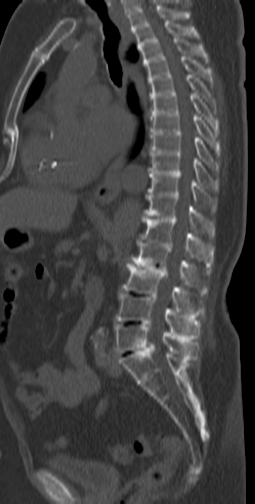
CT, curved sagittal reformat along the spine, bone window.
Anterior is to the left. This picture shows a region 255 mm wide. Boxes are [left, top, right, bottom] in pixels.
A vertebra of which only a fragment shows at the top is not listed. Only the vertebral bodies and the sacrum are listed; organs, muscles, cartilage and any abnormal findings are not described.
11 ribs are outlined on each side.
Numbering runs down from C1 and counts 12 vertebrae as thoracic, with or without ribs. That leaves four lumbar vertebrae above the sacrum. Such a spine can be numbered in other ways too.
Vertebral levels from the top down:
C7: [125, 0, 140, 9] (only partly shown)
T1: [130, 11, 145, 26]
T2: [136, 26, 153, 43]
T3: [141, 42, 161, 60]
T4: [149, 60, 167, 77]
T5: [151, 78, 173, 95]
T6: [153, 96, 176, 113]
T7: [153, 114, 179, 131]
T8: [153, 135, 181, 152]
T9: [153, 153, 179, 173]
T10: [151, 174, 178, 194]
T11: [149, 195, 176, 218]
T12: [146, 219, 173, 245]
L1: [138, 243, 167, 272]
L2: [126, 270, 158, 293]
L3: [118, 295, 152, 321]
L4: [117, 325, 148, 352]
Sacrum and coccyx: [118, 342, 209, 482]